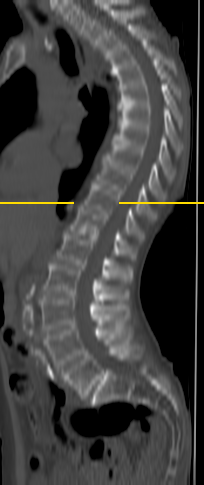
The yellow line on this side view shows where the following axial slice lies.
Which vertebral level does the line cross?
Level: T11.
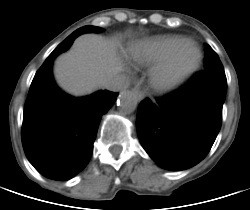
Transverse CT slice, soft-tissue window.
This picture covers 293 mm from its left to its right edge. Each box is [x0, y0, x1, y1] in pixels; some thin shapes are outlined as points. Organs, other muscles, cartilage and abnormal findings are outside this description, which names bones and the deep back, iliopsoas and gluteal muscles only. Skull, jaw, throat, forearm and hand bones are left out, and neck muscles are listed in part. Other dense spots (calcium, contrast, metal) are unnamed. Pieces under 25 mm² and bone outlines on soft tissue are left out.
Part of T10 at [100, 157, 129, 169]. The T11 vertebra is at [98, 115, 135, 158]. Left 6th rib: [208, 41, 219, 52]. Left 7th rib at [225, 68, 230, 84]. Left 8th rib at [222, 104, 226, 120]. The left 9th rib is at [210, 134, 220, 154]. Left 10th rib at [163, 171, 187, 179]. Left 11th rib at [133, 140, 147, 157]. Right 6th rib: [43, 44, 56, 58]. The right 7th rib is at [26, 70, 34, 86]. Right 8th rib: [18, 107, 22, 126]. Right 9th rib at [24, 160, 43, 181]. Right 10th rib at [67, 177, 80, 185]. Right 11th rib at [94, 144, 100, 156]. Left deep back muscles at [121, 163, 161, 187]. Right deep back muscles at [74, 168, 112, 195].